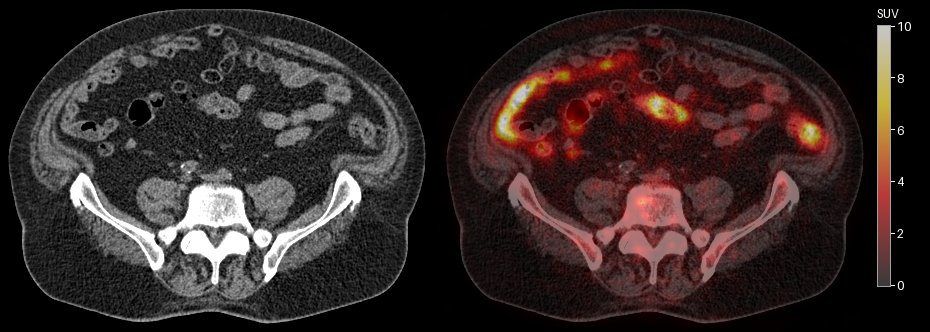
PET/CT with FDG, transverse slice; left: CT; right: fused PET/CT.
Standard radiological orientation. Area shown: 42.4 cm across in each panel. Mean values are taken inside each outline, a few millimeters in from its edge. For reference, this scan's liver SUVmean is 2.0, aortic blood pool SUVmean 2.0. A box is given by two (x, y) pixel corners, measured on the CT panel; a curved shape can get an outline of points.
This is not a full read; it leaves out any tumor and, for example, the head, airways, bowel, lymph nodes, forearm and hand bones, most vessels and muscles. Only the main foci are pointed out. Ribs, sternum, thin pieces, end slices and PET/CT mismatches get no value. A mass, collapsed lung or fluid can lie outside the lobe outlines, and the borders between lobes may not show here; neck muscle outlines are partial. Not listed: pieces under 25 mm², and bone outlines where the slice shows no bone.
Pelvis.
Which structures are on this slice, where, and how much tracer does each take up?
| Structure | Location | Uptake |
|---|---|---|
| left common iliac artery | (219, 168)-(233, 179) | - |
| right iliac artery | (181, 160)-(195, 173) | - |
| left common iliac vein | (202, 173)-(221, 182) | - |
| right common iliac vein | (181, 174)-(190, 182) | - |
| left paraspinal muscles | (222, 259)-(260, 296) | mean SUV 0.9 |
| right paraspinal muscles | (167, 254)-(209, 295) | mean SUV 0.9 |
| left gluteus medius | outline (347, 208) (353, 215) (343, 241) (293, 269) (282, 267) (282, 259) (296, 243) (320, 230) | mean SUV 0.6 |
| right gluteus medius | outline (84, 211) (135, 242) (143, 253) (143, 264) (134, 266) (105, 249) (80, 222) (79, 214) | mean SUV 0.7 |
| left psoas muscle | (248, 177)-(292, 218) | mean SUV 1.0 |
| left iliacus muscle | outline (331, 182) (332, 196) (326, 210) (301, 226) (285, 230) (288, 222) (324, 196) | mean SUV 0.8 |
| right psoas muscle | (139, 179)-(178, 219) | mean SUV 1.0 |
| right iliacus muscle | outline (102, 196) (120, 210) (132, 214) (140, 220) (141, 224) (133, 224) (113, 215) (105, 207) | - |
| left iliac bone | outline (342, 170) (357, 182) (360, 188) (358, 202) (352, 209) (347, 207) (323, 226) (290, 244) (276, 265) (275, 273) (265, 281) (265, 254) (274, 240) (279, 234) (301, 230) (324, 215) (333, 196) (334, 183) | mean SUV 1.8 |
| right iliac bone | outline (79, 173) (89, 177) (99, 202) (108, 213) (152, 234) (153, 241) (163, 251) (160, 269) (151, 267) (135, 239) (91, 212) (81, 202) (79, 206) (74, 204) (70, 188) | mean SUV 1.8 |
| sacrum | (253, 230)-(270, 247) and (157, 227)-(175, 244) | mean SUV 1.9 |
| vertebra | (176, 187)-(252, 232) and outline (199, 234) (206, 237) (214, 250) (227, 236) (235, 237) (244, 253) (228, 253) (220, 260) (216, 283) (211, 281) (211, 260) (201, 253) (185, 252) | mean SUV 2.4 |
There is increased uptake outside the named organs at (56, 76)-(108, 144), (360, 121)-(384, 146), (114, 69)-(133, 81), (160, 59)-(179, 69) and (130, 120)-(143, 132) (brightest of these: peak above the display maximum of SUV 10). Uptake is also increased at (200, 94)-(251, 123) (peak above the display maximum of SUV 10).